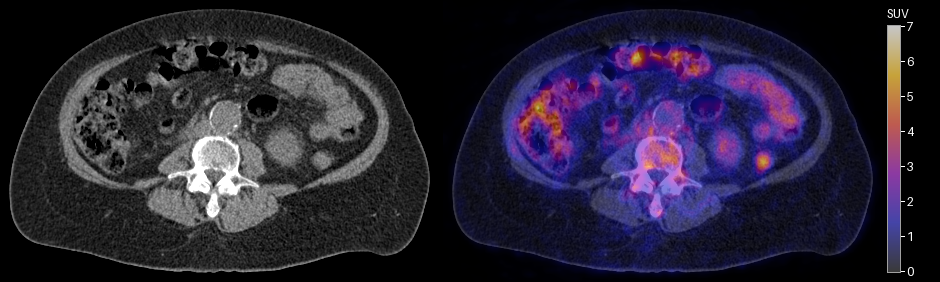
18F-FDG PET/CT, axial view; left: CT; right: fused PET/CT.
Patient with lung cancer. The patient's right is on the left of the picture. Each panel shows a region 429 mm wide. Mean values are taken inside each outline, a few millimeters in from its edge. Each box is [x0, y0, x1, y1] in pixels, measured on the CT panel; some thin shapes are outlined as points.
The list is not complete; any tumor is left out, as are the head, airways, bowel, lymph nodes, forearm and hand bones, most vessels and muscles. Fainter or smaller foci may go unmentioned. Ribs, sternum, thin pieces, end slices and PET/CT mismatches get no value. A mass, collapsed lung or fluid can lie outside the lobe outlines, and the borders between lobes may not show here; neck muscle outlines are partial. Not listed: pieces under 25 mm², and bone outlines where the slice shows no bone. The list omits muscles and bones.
Abdominal level.
Outlined structures:
Left kidney: [267, 130, 301, 164]; SUVmean 2.6
Aorta: [210, 102, 241, 133]; SUVmean 2.0
Inferior vena cava: [194, 122, 210, 136]
Further areas of uptake in the abdomen or pelvis: [87, 100, 116, 134], [188, 51, 200, 64], [316, 156, 324, 167], [79, 118, 85, 127] and [248, 65, 253, 71]; brightest of these: peak SUV 6.3 in this picture.